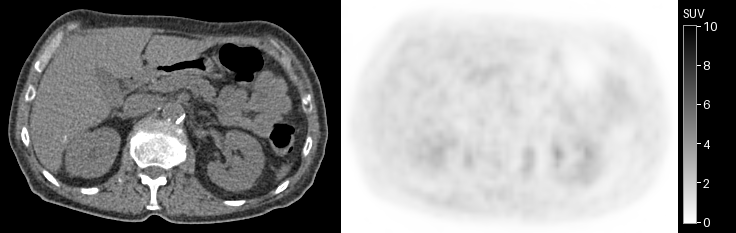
[18F]FDG PET/CT, transverse slice; left: CT; right: PET, darker meaning more uptake.
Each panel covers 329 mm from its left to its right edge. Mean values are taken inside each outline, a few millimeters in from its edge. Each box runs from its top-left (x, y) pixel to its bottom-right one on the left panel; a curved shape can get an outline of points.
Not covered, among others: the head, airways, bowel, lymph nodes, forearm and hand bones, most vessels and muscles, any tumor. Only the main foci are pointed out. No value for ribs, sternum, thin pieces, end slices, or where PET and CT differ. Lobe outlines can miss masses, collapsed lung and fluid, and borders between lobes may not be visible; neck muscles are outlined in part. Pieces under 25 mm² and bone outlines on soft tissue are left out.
The slice passes through the abdomen.
Right adrenal gland: (114, 112) to (125, 118). The gallbladder is at (97, 68) to (117, 94), SUVmean about 1.1. The left kidney is at (207, 130) to (263, 191), SUVmean about 2.0. The right kidney is at (64, 127) to (120, 177), SUVmean about 2.0. Liver, outline (117, 28) (140, 28) (151, 36) (176, 36) (211, 43) (199, 54) (171, 63) (151, 66) (143, 58) (142, 67) (128, 77) (115, 78) (102, 67) (97, 67) (96, 77) (110, 102) (110, 112) (75, 135) (63, 148) (59, 169) (50, 171) (41, 163) (30, 138) (30, 113) (44, 72) (70, 38) (97, 35), SUVmean about 1.4. Pancreas, (151, 73) to (214, 101), SUVmean about 1.2. Spleen: (277, 165) to (288, 178). Stomach, (161, 55) to (213, 74), SUVmean about 0.8. The aorta is at (161, 101) to (185, 121), SUVmean about 1.6. Inferior vena cava (123, 95) to (153, 117): SUVmean about 1.2. Left deep back muscles (160, 184) to (219, 214): SUVmean about 1.2. The right deep back muscles are at (97, 184) to (148, 209), SUVmean about 1.3. The left psoas is at (184, 152) to (193, 171). Right psoas at (121, 148) to (131, 169). Vertebra (131, 135) to (185, 167) and (141, 176) to (165, 209): SUVmean about 1.6. Right ribs: (26, 85) to (35, 99) and (21, 127) to (28, 144) and (43, 170) to (57, 184) and (81, 189) to (97, 194). The left ribs are at (303, 95) to (311, 109) and (304, 136) to (311, 154) and (276, 181) to (288, 192) and (220, 200) to (245, 206).